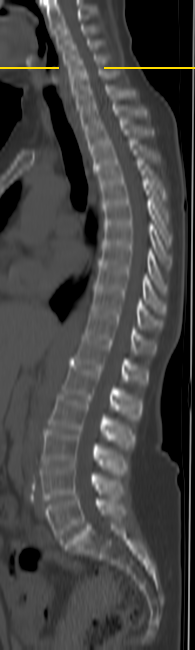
The yellow line on this side view shows where the following axial slice lies.
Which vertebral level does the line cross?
Level: C5.
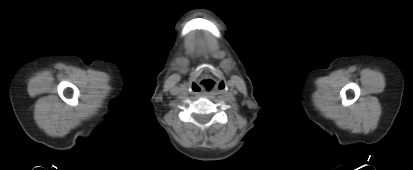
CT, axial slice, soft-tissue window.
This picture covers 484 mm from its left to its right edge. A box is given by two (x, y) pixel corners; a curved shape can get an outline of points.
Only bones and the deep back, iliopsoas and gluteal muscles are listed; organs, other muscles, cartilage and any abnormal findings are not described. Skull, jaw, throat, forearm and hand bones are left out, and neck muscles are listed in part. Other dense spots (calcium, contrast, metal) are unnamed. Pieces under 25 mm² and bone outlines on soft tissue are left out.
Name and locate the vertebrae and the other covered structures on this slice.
The C5 vertebra is at (178, 98)-(230, 125) and (206, 118)-(223, 126). Part of C6: (214, 112)-(225, 121). Left humerus: (341, 83)-(359, 105). Right humerus: (58, 81)-(78, 105). Left paraspinal muscles (part) at (211, 130)-(222, 141).